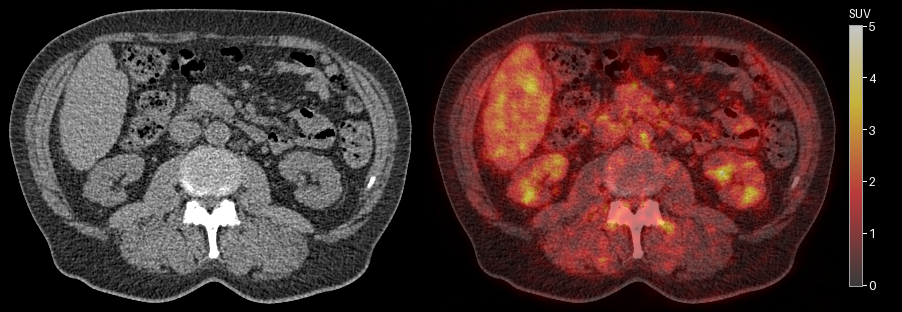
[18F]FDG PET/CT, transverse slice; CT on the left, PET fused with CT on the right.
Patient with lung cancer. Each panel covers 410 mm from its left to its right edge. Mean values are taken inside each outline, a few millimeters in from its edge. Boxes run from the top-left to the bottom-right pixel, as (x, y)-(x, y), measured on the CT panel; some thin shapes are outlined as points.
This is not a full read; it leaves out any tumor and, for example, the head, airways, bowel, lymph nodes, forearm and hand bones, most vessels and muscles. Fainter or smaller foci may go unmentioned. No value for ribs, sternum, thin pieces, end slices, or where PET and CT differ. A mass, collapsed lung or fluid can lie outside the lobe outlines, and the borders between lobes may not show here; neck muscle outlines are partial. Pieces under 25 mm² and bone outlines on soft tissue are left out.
The slice passes through the abdomen.
Structures:
Left kidney: (278, 151)-(342, 208); SUVmean about 2.0
Right kidney: (86, 154)-(143, 205); SUVmean about 2.3
Liver: (60, 44)-(128, 170); SUVmean about 2.3
Pancreas: (189, 84)-(223, 110); SUVmean about 1.8
Aorta: (204, 121)-(230, 145); SUVmean about 2.0
Inferior vena cava: (171, 121)-(200, 142); SUVmean about 1.8
Left deep back muscles: (220, 217)-(300, 273); SUVmean about 1.1
Right deep back muscles: (124, 218)-(205, 270); SUVmean about 1.3
Left psoas: (243, 158)-(270, 205); SUVmean about 1.1
Right psoas: (146, 160)-(176, 207); SUVmean about 1.0
Vertebrae (parts of two levels): (223, 200)-(239, 224) and (183, 201)-(197, 222) and outline (195, 208) (203, 209) (207, 215) (223, 208) (230, 218) (231, 224) (227, 222) (216, 228) (214, 245) (219, 252) (216, 257) (209, 256) (211, 243) (206, 226) (194, 224) (192, 220); SUVmean about 1.4
Left rib: (369, 177)-(373, 185)